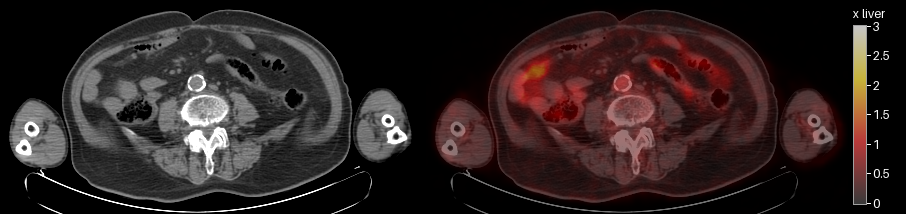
FDG PET/CT, transverse slice; left: CT; right: fused PET/CT.
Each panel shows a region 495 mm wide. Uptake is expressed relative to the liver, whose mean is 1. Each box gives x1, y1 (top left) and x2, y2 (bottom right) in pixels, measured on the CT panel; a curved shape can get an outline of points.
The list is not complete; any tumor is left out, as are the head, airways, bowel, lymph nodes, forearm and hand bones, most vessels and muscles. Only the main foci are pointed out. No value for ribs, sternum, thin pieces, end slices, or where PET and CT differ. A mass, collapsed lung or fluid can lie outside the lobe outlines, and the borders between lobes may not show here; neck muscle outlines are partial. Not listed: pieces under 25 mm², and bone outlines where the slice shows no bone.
Abdomen.
Structures:
- Aorta: x1=188 y1=75 x2=205 y2=90; mean uptake 0.9 times the liver's
- Left deep back muscles: x1=217 y1=141 x2=258 y2=178; mean uptake 0.3 times the liver's
- Right deep back muscles: x1=157 y1=148 x2=204 y2=181; mean uptake 0.3 times the liver's
- Left psoas: x1=232 y1=94 x2=255 y2=124; mean uptake 0.3 times the liver's
- Right psoas: x1=159 y1=100 x2=177 y2=132; mean uptake 0.3 times the liver's
- Right ilium: x1=128 y1=131 x2=133 y2=136
- Vertebrae (parts of two levels): x1=181 y1=95 x2=227 y2=125 and x1=215 y1=127 x2=228 y2=146 and x1=188 y1=131 x2=200 y2=149 and x1=194 y1=133 x2=224 y2=174; mean uptake 0.4 times the liver's